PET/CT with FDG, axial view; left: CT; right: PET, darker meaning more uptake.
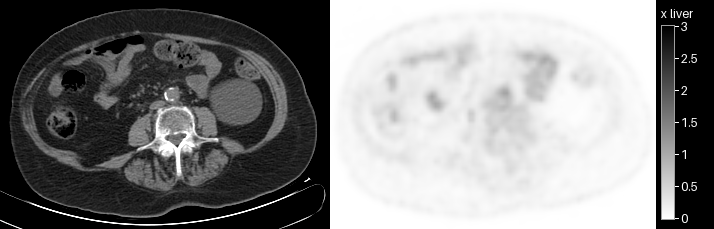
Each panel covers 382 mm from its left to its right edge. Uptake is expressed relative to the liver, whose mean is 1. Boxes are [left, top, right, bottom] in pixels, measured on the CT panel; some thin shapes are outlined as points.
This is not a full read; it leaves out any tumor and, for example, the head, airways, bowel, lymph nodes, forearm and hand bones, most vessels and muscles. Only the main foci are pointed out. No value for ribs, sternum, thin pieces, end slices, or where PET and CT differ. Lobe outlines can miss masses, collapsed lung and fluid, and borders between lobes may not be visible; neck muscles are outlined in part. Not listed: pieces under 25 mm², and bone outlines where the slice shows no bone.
The slice passes through the abdomen.
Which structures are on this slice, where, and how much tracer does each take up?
| Structure | Location | Uptake |
|---|---|---|
| aorta | [164, 88, 180, 101] | - |
| inferior vena cava | [150, 100, 163, 108] | - |
| left deep back muscles | [184, 148, 225, 184] | mean uptake 0.2 times the liver's |
| right deep back muscles | [125, 156, 174, 189] | mean uptake 0.2 times the liver's |
| left psoas | [195, 108, 216, 135] | mean uptake 0.2 times the liver's |
| right psoas | [130, 116, 150, 145] | mean uptake 0.3 times the liver's |
| vertebrae (parts of two levels) | outline 171,107 184,107 189,111 198,136 217,139 202,142 196,147 184,144 179,151 179,175 175,152 171,147 165,147 158,152 152,148 138,150 154,140 158,111 and [183, 146, 191, 152] and [162, 148, 172, 156] | mean uptake 0.5 times the liver's |